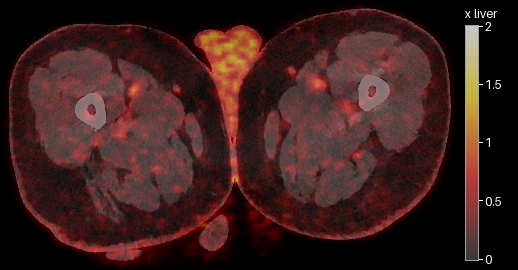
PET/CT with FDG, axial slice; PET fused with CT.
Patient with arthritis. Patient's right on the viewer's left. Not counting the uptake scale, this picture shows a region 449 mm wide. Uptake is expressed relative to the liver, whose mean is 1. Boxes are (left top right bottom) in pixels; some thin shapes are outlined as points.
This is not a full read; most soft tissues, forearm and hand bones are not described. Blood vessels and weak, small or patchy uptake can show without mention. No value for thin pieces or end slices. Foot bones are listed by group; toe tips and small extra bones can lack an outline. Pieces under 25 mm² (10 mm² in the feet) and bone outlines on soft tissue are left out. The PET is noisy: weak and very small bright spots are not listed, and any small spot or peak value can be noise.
Thighs.
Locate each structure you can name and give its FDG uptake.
Anatomy and uptake:
Left femur: (359 72 389 109); mean uptake 0.2 times the liver's
Right femur: (75 90 105 128); mean uptake 0.2 times the liver's
An area of increased uptake lies between the thighs, covering (199 30 257 112); peak uptake 1.4 times the liver's mean. A focus of increased uptake lies between the thighs, at (231 174 238 182); peak uptake 1.4 times the liver's mean.